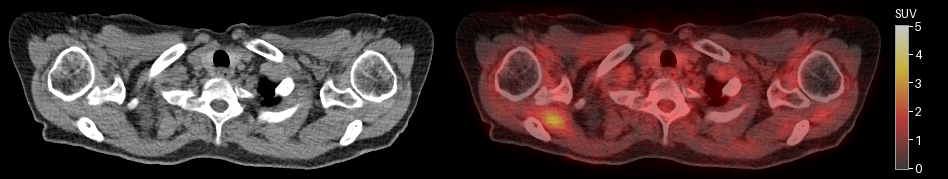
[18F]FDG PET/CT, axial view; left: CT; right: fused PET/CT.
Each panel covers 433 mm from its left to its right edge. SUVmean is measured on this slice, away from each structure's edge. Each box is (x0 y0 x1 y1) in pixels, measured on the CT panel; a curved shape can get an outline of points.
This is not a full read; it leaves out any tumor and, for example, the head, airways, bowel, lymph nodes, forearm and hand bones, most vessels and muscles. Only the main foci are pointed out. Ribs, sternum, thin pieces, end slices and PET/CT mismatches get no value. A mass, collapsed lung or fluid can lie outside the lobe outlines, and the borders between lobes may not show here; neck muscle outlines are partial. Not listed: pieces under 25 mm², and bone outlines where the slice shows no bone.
Lower neck and top of the chest.
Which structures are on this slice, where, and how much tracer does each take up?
| Structure | Location | Uptake |
|---|---|---|
| upper lobe of the left lung | (258 80 276 104) | - |
| left lobe of the thyroid | (219 47 240 68) | - |
| right lobe of the thyroid | (201 47 218 70) | - |
| left paraspinal muscles | (224 117 253 141) | mean SUV 1.1 |
| right paraspinal muscles | (183 114 211 138) | mean SUV 1.0 |
| left clavicle | (248 40 284 63) | mean SUV 0.8 |
| right clavicle | outline 177,44 183,44 185,49 149,80 148,75 154,63 and (129 98 137 105) | mean SUV 0.9 |
| left humerus | (351 51 396 102) | mean SUV 0.4 |
| right humerus | (48 47 94 101) | mean SUV 0.6 |
| left scapula | (321 81 365 108) and (340 120 362 144) | mean SUV 1.1 |
| right scapula | (84 78 124 105) and (77 117 102 140) | mean SUV 1.2 |
| vertebrae (parts of two levels) | (204 79 219 87) and outline 226,85 243,107 222,122 217,140 217,125 210,116 200,110 181,107 184,99 196,99 203,95 203,91 219,90 | mean SUV 1.5 |
| right rib | (163 91 193 104) | - |
| left ribs | (275 79 293 95) and (238 90 250 97) and (260 107 296 121) | - |